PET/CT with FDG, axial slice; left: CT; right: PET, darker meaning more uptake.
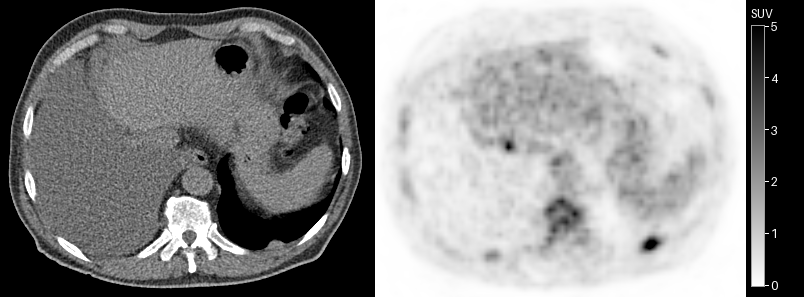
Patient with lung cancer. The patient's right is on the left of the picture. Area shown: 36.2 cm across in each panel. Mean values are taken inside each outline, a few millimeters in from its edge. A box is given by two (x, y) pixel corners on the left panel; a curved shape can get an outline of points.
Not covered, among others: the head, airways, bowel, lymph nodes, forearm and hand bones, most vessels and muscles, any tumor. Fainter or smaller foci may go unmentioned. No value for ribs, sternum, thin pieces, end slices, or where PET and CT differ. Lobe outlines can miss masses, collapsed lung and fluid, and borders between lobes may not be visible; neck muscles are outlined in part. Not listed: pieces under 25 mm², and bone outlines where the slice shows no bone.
Lower chest and upper abdomen.
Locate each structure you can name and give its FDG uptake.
[{"structure": "liver", "location": "(88, 38)-(237, 145)", "uptake": "SUVmean about 1.6"}, {"structure": "left lower lobe", "location": "outline (219, 164) (229, 171) (237, 194) (229, 206) (229, 218) (235, 224) (275, 224) (279, 221) (299, 224) (304, 219) (314, 220) (318, 216) (321, 210) (318, 204) (329, 203) (301, 238) (273, 235) (266, 239) (264, 247) (244, 247) (225, 233) (219, 220) (218, 204) (222, 191) (218, 180) and (325, 100)-(332, 108)", "uptake": "SUVmean about 0.5, well below the liver"}, {"structure": "spleen", "location": "(241, 144)-(332, 211)", "uptake": "SUVmean about 1.6, similar to the liver"}, {"structure": "stomach", "location": "(211, 43)-(280, 179)", "uptake": "SUVmean about 1.3, below the liver"}, {"structure": "aorta", "location": "(181, 166)-(212, 194)", "uptake": "SUVmean about 1.5, similar to the liver"}, {"structure": "inferior vena cava", "location": "(148, 130)-(178, 151)", "uptake": "SUVmean about 1.4, similar to the liver"}, {"structure": "left deep back muscles", "location": "(196, 254)-(255, 274)", "uptake": "SUVmean about 0.7"}, {"structure": "right deep back muscles", "location": "(127, 254)-(186, 274)", "uptake": "SUVmean about 0.6"}, {"structure": "vertebrae (parts of two levels)", "location": "(161, 197)-(217, 259) and (187, 254)-(195, 271)", "uptake": "SUVmean about 3.0"}, {"structure": "right ribs", "location": "(24, 106)-(32, 134) and (25, 171)-(33, 197) and (138, 229)-(170, 257) and (58, 237)-(86, 259)"}, {"structure": "left ribs", "location": "(328, 84)-(340, 110) and (342, 147)-(349, 173) and (299, 214)-(326, 243) and outline (213, 224) (223, 238) (246, 253) (235, 253) (213, 241) (208, 235)"}]
There is a focus of increased uptake in the chest, left of the midline, next to the left lower lobe (peak over SUV 5, where the scale ends), at (267, 236)-(285, 250).